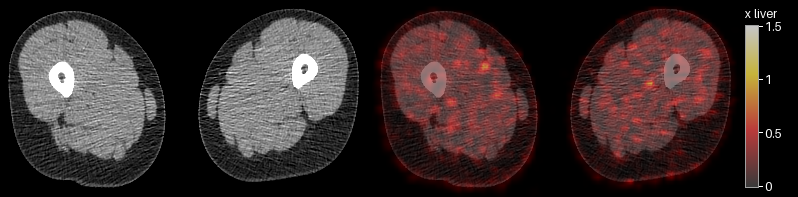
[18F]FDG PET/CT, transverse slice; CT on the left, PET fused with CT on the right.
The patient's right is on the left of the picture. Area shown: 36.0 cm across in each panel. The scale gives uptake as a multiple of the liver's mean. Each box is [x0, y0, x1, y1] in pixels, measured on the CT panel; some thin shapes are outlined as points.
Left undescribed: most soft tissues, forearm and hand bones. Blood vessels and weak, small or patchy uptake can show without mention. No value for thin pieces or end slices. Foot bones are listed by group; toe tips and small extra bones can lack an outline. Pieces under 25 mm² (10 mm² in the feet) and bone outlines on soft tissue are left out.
Thighs.
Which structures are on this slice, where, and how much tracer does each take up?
[{"structure": "left femur", "location": "[291, 53, 317, 88]", "uptake": "about 0.1 x liver"}, {"structure": "right femur", "location": "[49, 61, 74, 97]", "uptake": "about 0.2 x liver"}]